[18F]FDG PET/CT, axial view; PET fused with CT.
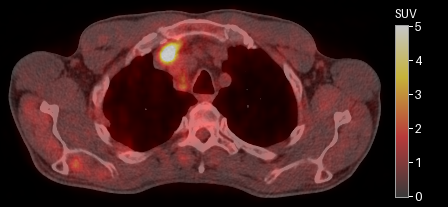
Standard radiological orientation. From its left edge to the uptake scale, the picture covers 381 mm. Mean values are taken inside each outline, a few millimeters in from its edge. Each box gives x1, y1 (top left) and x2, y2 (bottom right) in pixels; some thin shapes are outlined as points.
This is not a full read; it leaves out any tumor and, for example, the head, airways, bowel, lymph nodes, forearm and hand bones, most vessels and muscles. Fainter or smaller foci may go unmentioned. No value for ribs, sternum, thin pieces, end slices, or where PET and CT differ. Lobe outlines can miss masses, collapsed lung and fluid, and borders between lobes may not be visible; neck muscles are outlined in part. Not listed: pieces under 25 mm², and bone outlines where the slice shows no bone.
Thoracic level.
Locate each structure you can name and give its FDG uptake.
Left upper lobe x1=213 y1=47 x2=296 y2=146: SUVmean 0.4. The right upper lobe is at x1=104 y1=56 x2=196 y2=150, SUVmean 0.6. The left deep back muscles are at x1=206 y1=148 x2=236 y2=170, SUVmean 0.8. Right deep back muscles x1=163 y1=148 x2=196 y2=170: SUVmean 0.9. Left scapula outline 346,110 350,119 337,129 337,139 322,159 331,174 329,179 315,180 317,165 312,161 297,169 287,168 273,177 275,169 299,161 301,157 314,159 319,156 333,138 334,114: SUVmean 0.9. Right scapula, outline 43,102 58,107 57,130 69,148 87,149 111,164 113,169 86,153 70,152 65,157 67,171 55,170 52,165 62,155 62,146 53,133 52,118 40,108, SUVmean 0.9. The sternum is at x1=161 y1=20 x2=229 y2=40. The vertebrae (parts of two levels) are at x1=190 y1=102 x2=219 y2=115 and outline 192,116 217,122 220,135 234,145 236,152 229,153 217,144 203,150 191,144 173,147 178,139 189,135 and x1=198 y1=162 x2=203 y2=172, SUVmean 1.2. The right ribs are at x1=126 y1=34 x2=154 y2=64 and x1=93 y1=79 x2=108 y2=107 and x1=175 y1=117 x2=187 y2=133 and x1=96 y1=123 x2=109 y2=144 and x1=120 y1=151 x2=146 y2=163. Left ribs: x1=246 y1=39 x2=256 y2=47 and x1=284 y1=65 x2=302 y2=101 and outline 223,118 229,130 238,138 263,148 274,156 263,158 238,147 222,133 220,123 and x1=289 y1=125 x2=303 y2=144.
A focus of increased uptake lies in the chest, right of the midline, next to the sternum, at x1=159 y1=41 x2=180 y2=64; peak above SUV 5, the top of the scale.